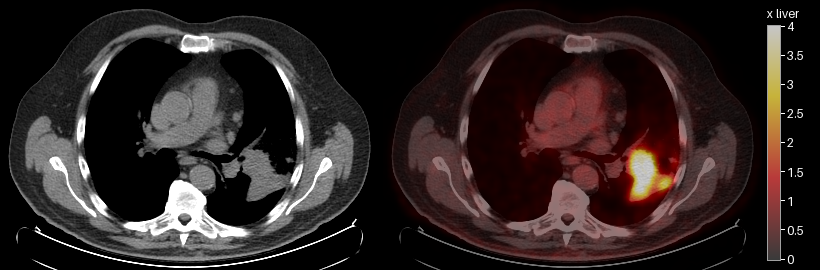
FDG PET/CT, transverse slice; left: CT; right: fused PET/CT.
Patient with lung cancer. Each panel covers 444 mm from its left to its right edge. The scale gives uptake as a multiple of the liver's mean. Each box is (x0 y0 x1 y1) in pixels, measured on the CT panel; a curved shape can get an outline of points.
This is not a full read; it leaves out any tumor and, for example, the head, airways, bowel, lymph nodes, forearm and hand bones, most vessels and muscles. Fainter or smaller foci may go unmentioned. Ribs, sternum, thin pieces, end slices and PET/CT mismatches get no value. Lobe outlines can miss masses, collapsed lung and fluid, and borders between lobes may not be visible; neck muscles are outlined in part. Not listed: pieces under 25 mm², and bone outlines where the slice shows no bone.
The slice passes through the chest.
Anatomy and uptake:
Left lower lobe: (207 179 277 224); mean uptake 0.3 times the liver's
Right lower lobe: (96 157 177 219); mean uptake 0.3 times the liver's
Left upper lobe: (222 51 293 152); mean uptake 0.2 times the liver's
Right upper lobe: (85 40 188 181); mean uptake 0.2 times the liver's
Aorta: (161 91 191 122) and (189 164 215 188); mean uptake 0.7 times the liver's
Pulmonary artery: (153 77 215 146) and (229 168 234 173); mean uptake 0.7 times the liver's
Left deep back muscles: (188 233 219 247); mean uptake 0.3 times the liver's
Right deep back muscles: (147 230 178 245); mean uptake 0.3 times the liver's
Left scapula: outline 324,158 330,160 330,166 317,176 311,190 286,212 290,205 300,199 309,190
Right scapula: outline 52,157 57,157 63,164 70,188 95,215 88,211 70,191 64,173 52,166 50,162
Sternum: (181 35 210 51)
Vertebrae (parts of two levels): (151 183 215 237) and (180 234 187 243)
Right ribs: (90 60 108 92) and (77 117 84 143) and (79 157 88 179) and (91 195 107 216) and outline 166,205 169,207 168,216 149,229 142,231 124,226 126,223 154,219 165,211
Left ribs: (275 66 293 98) and (296 119 302 144) and (291 165 302 186) and (266 202 286 223) and outline 203,210 218,223 243,229 245,234 220,235 202,219
Increased uptake in the chest, left of the midline covers (244 145 291 201) (peak over 4 x liver, where the scale ends).